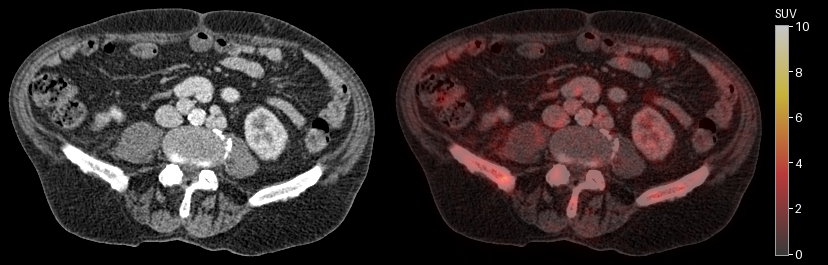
PET/CT with FDG, axial view; left: CT; right: fused PET/CT.
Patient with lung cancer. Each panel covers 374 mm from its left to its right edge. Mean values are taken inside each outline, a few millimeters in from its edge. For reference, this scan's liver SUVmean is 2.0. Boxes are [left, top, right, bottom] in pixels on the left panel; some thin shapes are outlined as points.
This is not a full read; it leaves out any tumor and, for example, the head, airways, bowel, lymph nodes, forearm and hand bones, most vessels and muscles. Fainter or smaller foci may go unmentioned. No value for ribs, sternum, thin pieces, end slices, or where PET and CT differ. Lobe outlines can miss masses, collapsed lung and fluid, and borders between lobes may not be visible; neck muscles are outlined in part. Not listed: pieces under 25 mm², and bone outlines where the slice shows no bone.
Level of the iliac crests.
| Structure | Location | Uptake |
|---|---|---|
| left kidney | [245, 107, 287, 160] | SUVmean about 1.8, similar to the liver |
| right kidney | [94, 107, 122, 129] | - |
| aorta | [188, 108, 205, 124] | SUVmean about 1.4, below the liver |
| inferior vena cava | [155, 105, 182, 126] | SUVmean about 1.5, below the liver |
| left deep back muscles | [191, 195, 241, 235] | SUVmean about 0.7 |
| right deep back muscles | [128, 184, 178, 229] | SUVmean about 0.5 |
| left psoas | [229, 138, 256, 175] | SUVmean about 0.7 |
| right psoas | [114, 122, 161, 161] | SUVmean about 1.1 |
| left ilium | outline 319,164 322,171 318,180 298,194 256,206 248,203 260,190 284,184 | SUVmean about 2.1 |
| right ilium | outline 66,142 97,161 119,168 127,178 124,191 112,188 101,175 85,171 69,160 62,149 | SUVmean about 2.8 |
| vertebrae (parts of two levels) | [172, 155, 184, 161] and [197, 162, 208, 164] and [159, 164, 181, 183] and [200, 170, 218, 189] and [166, 175, 179, 184] and outline 200,178 204,178 210,184 210,188 195,188 190,193 188,214 183,217 180,214 180,205 185,198 186,190 192,184 196,184 | - |